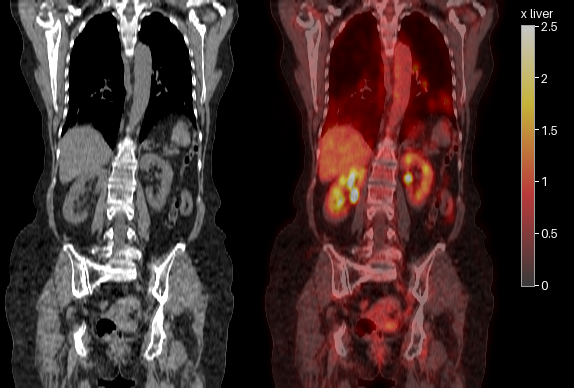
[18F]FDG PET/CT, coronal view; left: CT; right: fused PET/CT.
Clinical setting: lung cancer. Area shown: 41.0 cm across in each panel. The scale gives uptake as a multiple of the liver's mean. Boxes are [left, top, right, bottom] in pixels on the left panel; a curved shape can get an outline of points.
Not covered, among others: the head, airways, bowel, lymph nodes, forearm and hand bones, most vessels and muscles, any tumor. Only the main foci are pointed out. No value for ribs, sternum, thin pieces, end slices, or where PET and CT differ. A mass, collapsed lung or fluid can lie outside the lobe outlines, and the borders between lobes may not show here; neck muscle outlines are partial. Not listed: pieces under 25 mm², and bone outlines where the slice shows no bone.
The plane lies in the back part of the trunk.
[{"structure": "left kidney", "location": "[140, 153, 172, 209]", "uptake": "mean uptake 1.1 times the liver's"}, {"structure": "right kidney", "location": "outline 95,169 106,169 103,184 98,193 95,193 95,185 99,180 99,175 95,174 94,177 89,177 85,181 85,184 82,185 84,193 79,193 77,199 73,200 72,209 74,213 82,213 83,210 86,210 88,215 85,221 77,221 76,224 73,224 72,221 67,221 63,215 65,197 78,175 86,175 87,172 94,172", "uptake": "mean uptake 1.2 times the liver's"}, {"structure": "liver", "location": "[59, 125, 109, 184]", "uptake": "here 1.1 times the whole liver's mean"}, {"structure": "left lower lobe", "location": "[151, 44, 191, 112] and [140, 113, 152, 140] and [152, 81, 156, 93]", "uptake": "mean uptake 0.3 times the liver's"}, {"structure": "right lower lobe", "location": "[63, 63, 125, 149]", "uptake": "mean uptake 0.6 times the liver's"}, {"structure": "right middle lobe", "location": "[69, 81, 86, 96]"}, {"structure": "left upper lobe", "location": "[139, 16, 188, 58]", "uptake": "mean uptake 0.3 times the liver's"}, {"structure": "right upper lobe", "location": "[69, 13, 121, 83]", "uptake": "mean uptake 0.3 times the liver's"}, {"structure": "pancreas", "location": "[166, 150, 177, 155]"}, {"structure": "spleen", "location": "[170, 122, 189, 146] and [144, 141, 148, 149]"}, {"structure": "aorta", "location": "[129, 44, 151, 124]", "uptake": "mean uptake 0.8 times the liver's"}, {"structure": "left gluteus maximus", "location": "[192, 304, 204, 340] and [184, 366, 189, 378]"}, {"structure": "right gluteus maximus", "location": "[35, 282, 60, 384]", "uptake": "mean uptake 0.3 times the liver's"}, {"structure": "left gluteus medius", "location": "[171, 253, 202, 312]", "uptake": "mean uptake 0.3 times the liver's"}, {"structure": "right gluteus medius", "location": "[52, 250, 70, 306]", "uptake": "mean uptake 0.3 times the liver's"}, {"structure": "left psoas", "location": "[136, 185, 148, 240]", "uptake": "mean uptake 0.2 times the liver's"}, {"structure": "right psoas", "location": "[91, 185, 105, 234]", "uptake": "mean uptake 0.3 times the liver's"}, {"structure": "left hip bone", "location": "outline 177,244 184,244 184,249 182,252 178,252 175,259 172,260 172,265 167,275 167,296 162,304 162,331 164,332 164,337 161,341 160,353 158,356 154,356 153,359 146,359 144,354 151,340 152,322 161,306 157,297 152,293 157,274 155,266 158,269 170,256", "uptake": "mean uptake 0.3 times the liver's"}, {"structure": "right ilium", "location": "[63, 244, 88, 296]", "uptake": "mean uptake 0.4 times the liver's"}, {"structure": "right hip bone", "location": "[74, 322, 86, 356]"}, {"structure": "sacrum", "location": "[84, 260, 136, 290]", "uptake": "mean uptake 0.4 times the liver's"}, {"structure": "left clavicle", "location": "[187, 0, 207, 8]"}, {"structure": "right clavicle", "location": "[69, 6, 79, 15]"}, {"structure": "right humerus", "location": "[37, 9, 54, 30]", "uptake": "mean uptake 0.2 times the liver's"}, {"structure": "left scapula", "location": "outline 190,9 193,9 194,15 200,24 205,25 202,41 203,77 205,81 205,99 203,102 201,102 203,90 202,41 199,31 189,21 and [214, 3, 224, 15]"}, {"structure": "right scapula", "location": "[45, 19, 60, 109] and [65, 13, 73, 24] and [41, 3, 51, 8]", "uptake": "mean uptake 0.3 times the liver's"}, {"structure": "vertebrae (parts of 13 levels)", "location": "[123, 0, 127, 2] and [134, 0, 138, 2] and [109, 0, 125, 8] and [135, 3, 150, 12] and [118, 9, 139, 27] and [121, 28, 136, 40] and [124, 41, 134, 52] and [127, 53, 131, 55] and [124, 138, 131, 143] and [116, 144, 136, 162] and [109, 163, 135, 184] and [107, 185, 134, 206] and [107, 207, 133, 218] and [104, 228, 112, 237] and [127, 228, 135, 240] and [92, 244, 111, 256] and [111, 247, 140, 265]", "uptake": "mean uptake 0.7 times the liver's"}, {"structure": "right ribs", "location": "[103, 3, 106, 8] and [113, 13, 117, 18] and [79, 22, 84, 30] and [70, 41, 73, 46] and [67, 56, 68, 62] and [65, 69, 67, 77] and [65, 81, 68, 90] and [65, 97, 68, 102] and [63, 110, 66, 118] and [59, 128, 60, 137] and [56, 150, 58, 159] and [51, 178, 55, 187]"}, {"structure": "left ribs", "location": "[140, 13, 149, 18] and [170, 19, 177, 27] and [184, 38, 187, 43] and [189, 50, 192, 55] and [191, 63, 194, 68] and [192, 75, 194, 83] and [192, 91, 195, 99] and [194, 110, 196, 118] and [199, 131, 201, 140] and [198, 160, 200, 168]"}]
On PET there is increased uptake at [145, 175, 150, 180], in or next to the left kidney (peak above 2.5 times the liver's mean, the top of the scale). Increased uptake in or close to the right kidney lies at [75, 191, 77, 193], [78, 197, 82, 206] and [86, 172, 98, 202]; highest among them: peak above 2.5 times the liver's mean, the top of the scale.